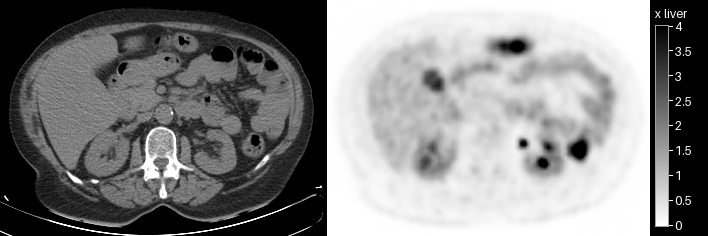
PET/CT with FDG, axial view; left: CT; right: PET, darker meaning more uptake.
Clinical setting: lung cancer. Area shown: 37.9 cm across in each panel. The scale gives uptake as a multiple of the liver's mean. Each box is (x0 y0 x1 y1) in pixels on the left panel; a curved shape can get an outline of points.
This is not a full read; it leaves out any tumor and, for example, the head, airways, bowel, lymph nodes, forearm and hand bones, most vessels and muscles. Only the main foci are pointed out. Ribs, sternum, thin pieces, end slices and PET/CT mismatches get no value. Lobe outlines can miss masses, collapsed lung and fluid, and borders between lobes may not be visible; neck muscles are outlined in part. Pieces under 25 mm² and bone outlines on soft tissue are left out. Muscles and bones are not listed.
Abdominal level.
Structures:
- Left kidney: (195 130 236 173); mean uptake 2.3 times the liver's
- Right kidney: (85 130 128 176); mean uptake 1.9 times the liver's
- Liver: (35 35 119 168) and (124 37 141 49); here 1.0 times the whole liver's mean
- Pancreas: (126 78 158 109); mean uptake 0.8 times the liver's
- Stomach: (129 53 180 77); mean uptake 1.3 times the liver's; in or next to it: peak uptake 3.8 times the liver's mean
- Aorta: (155 104 172 124); mean uptake 0.7 times the liver's
- Inferior vena cava: (137 112 151 121)
On PET there is increased uptake at (192 139 200 147) and (207 140 231 170), in or next to the left kidney (highest among them: peak over 4 x liver, where the scale ends). Increased uptake in or close to the right kidney lies at (92 142 109 171) and (109 163 116 168); highest among them: peak uptake 3.0 times the liver's mean.
Further areas of uptake in the abdomen or pelvis: (240 135 261 160), (165 38 203 54) and (96 70 116 91); brightest of these: peak over 4 x liver, where the scale ends.